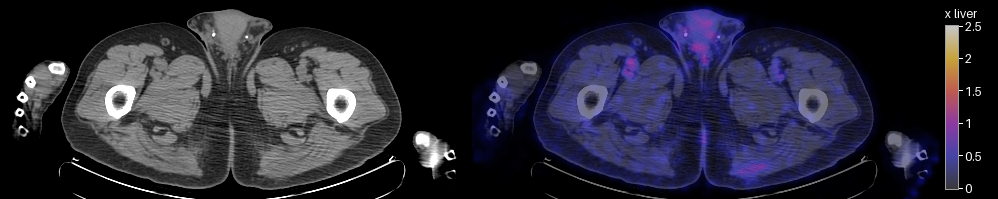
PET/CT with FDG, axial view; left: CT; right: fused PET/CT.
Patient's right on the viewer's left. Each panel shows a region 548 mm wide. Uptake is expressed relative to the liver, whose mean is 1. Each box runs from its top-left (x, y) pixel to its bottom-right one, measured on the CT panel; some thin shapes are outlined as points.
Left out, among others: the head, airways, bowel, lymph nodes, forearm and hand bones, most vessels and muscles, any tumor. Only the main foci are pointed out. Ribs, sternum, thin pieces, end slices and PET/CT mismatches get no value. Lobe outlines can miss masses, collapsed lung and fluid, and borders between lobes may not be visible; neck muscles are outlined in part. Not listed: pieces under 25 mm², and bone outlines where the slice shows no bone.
Upper thighs.
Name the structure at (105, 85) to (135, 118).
Right femur, mean uptake 0.1 times the liver's.
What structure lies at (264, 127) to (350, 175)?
Left gluteus maximus, mean uptake 0.3 times the liver's.
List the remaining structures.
Right gluteus maximus: (106, 127) to (193, 172); mean uptake 0.3 times the liver's
Left femur: (326, 88) to (355, 122); mean uptake 0.1 times the liver's